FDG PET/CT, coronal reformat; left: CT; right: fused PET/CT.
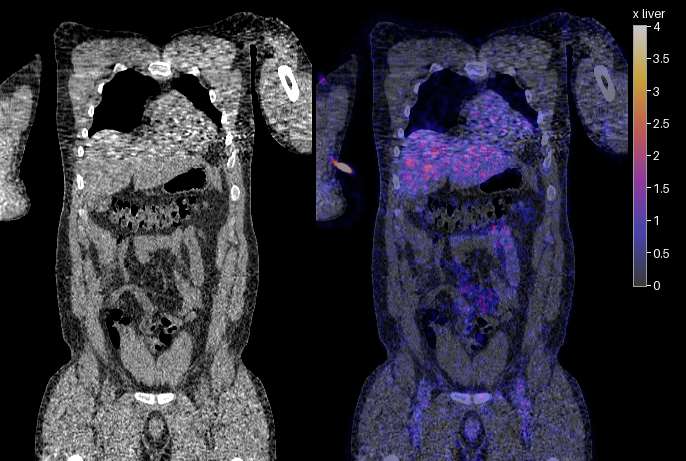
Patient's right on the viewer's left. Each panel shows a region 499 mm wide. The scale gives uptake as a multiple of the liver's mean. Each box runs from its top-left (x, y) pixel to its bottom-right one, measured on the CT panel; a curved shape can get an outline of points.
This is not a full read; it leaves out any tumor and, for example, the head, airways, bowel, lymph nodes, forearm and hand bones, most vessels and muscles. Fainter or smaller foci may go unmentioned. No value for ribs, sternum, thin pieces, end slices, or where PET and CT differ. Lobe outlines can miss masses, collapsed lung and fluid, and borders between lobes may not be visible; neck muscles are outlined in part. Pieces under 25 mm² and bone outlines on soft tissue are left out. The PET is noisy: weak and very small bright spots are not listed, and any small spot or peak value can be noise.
The plane lies in the front part of the trunk.
| Structure | Location | Uptake |
|---|---|---|
| gallbladder | (93, 193) to (111, 213) | about 0.3 x liver |
| liver | (82, 130) to (198, 211) | mean uptake on this slice 1.0 times the whole liver's mean |
| middle lobe of the right lung | (88, 92) to (153, 135) | about 0.2 x liver |
| upper lobe of the left lung | outline (186, 75) (193, 76) (198, 84) (205, 89) (209, 95) (210, 103) (220, 113) (221, 126) (217, 125) (203, 110) (196, 107) (192, 101) (171, 85) (174, 80) | about 0.2 x liver |
| upper lobe of the right lung | (102, 70) to (157, 97) | about 0.1 x liver |
| stomach with its contents | (161, 165) to (209, 195) | about 0.1 x liver |
| heart muscle | (202, 120) to (213, 135) | - |
| right ventricle | (152, 92) to (206, 150) | about 0.7 x liver |
| left femoral artery | (200, 376) to (207, 394) | - |
| right femoral artery | (102, 379) to (107, 397) | - |
| left femoral vein | (197, 389) to (201, 397) | - |
| right femoral vein | (108, 385) to (114, 397) | - |
| left iliopsoas muscle | (212, 350) to (229, 391) | about 0.2 x liver |
| right iliopsoas muscle | (86, 361) to (97, 388) | - |
| left pubic bone near the pubic tubercle | (157, 392) to (172, 404) | - |
| right pubic bone near the pubic tubercle | (135, 392) to (153, 404) | about 0.7 x liver |
| left femur | (231, 457) to (242, 460) | - |
| right femur | (67, 454) to (82, 460) | - |
| left humerus | (278, 64) to (298, 101) | about 0.2 x liver |
| sternum | (149, 61) to (169, 77) | - |
| right ribs | (113, 64) to (123, 71) and (98, 83) to (103, 93) and (88, 107) to (93, 116) and (82, 129) to (87, 137) and (77, 146) to (82, 156) and (77, 176) to (82, 188) | - |
| left ribs | (192, 67) to (198, 72) and (209, 91) to (213, 100) and (221, 111) to (225, 122) and (225, 133) to (231, 144) and (227, 154) to (234, 166) and (232, 186) to (238, 199) | - |
There is a focus of increased uptake in or beside the right arm (peak above the display maximum of 4 x liver), at (16, 160) to (36, 172). Uptake in or beside an arm can be tracer in a vein, in tubing or on the skin.